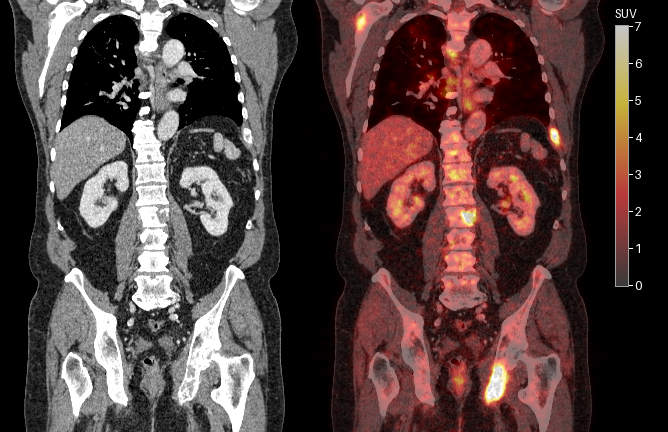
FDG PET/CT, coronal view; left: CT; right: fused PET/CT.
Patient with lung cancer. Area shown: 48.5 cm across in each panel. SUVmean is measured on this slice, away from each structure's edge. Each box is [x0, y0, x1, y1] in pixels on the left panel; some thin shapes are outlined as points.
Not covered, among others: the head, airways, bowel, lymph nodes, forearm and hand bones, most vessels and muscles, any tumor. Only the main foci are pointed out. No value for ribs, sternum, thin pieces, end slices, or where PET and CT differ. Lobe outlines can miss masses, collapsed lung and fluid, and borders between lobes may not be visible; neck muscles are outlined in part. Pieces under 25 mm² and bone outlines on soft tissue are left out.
The plane lies in the back part of the trunk.
The left kidney is at [179, 165, 232, 235], SUVmean 2.7, above the liver. Right kidney [79, 161, 128, 226]: SUVmean 2.7, above the liver. The liver is at [52, 116, 125, 199], SUVmean 2.2. Left lower lobe [179, 91, 241, 128]: SUVmean 0.6, well below the liver. Right lower lobe [60, 64, 138, 141]: SUVmean 0.6, well below the liver. Left upper lobe, [166, 13, 237, 98], SUVmean 0.7, well below the liver. Right upper lobe, [71, 16, 137, 78], SUVmean 0.6, well below the liver. Spleen, outline 204,128 213,129 214,133 220,133 234,144 239,149 239,156 232,160 226,157 222,149 220,151 214,150 212,147 212,132 205,132 204,130 190,132 191,129, SUVmean 1.5, below the liver. Aorta, [157, 109, 178, 139] and [162, 39, 183, 67], SUVmean 1.9, similar to the liver. The portal and splenic vein is at [209, 155, 214, 158]. Pulmonary artery [176, 62, 190, 74]: SUVmean 2.0, similar to the liver. Left gluteus medius, [229, 279, 260, 347], SUVmean 0.9. Right gluteus medius [51, 283, 84, 358]: SUVmean 1.2. Left gluteus minimus, [219, 303, 237, 351], SUVmean 0.9. Right gluteus minimus, [75, 304, 96, 352], SUVmean 1.0. The left psoas is at [169, 196, 189, 282], SUVmean 1.2. Left iliopsoas [193, 278, 225, 315]: SUVmean 0.8. Right psoas [116, 193, 136, 284]: SUVmean 1.0. The right iliopsoas is at [87, 281, 113, 310], SUVmean 0.7. The left ilium, acetabulum and ischium are at outline 229,266 238,268 243,273 243,278 238,278 235,281 221,311 217,324 217,336 220,345 208,354 208,365 198,374 198,385 194,395 189,400 180,403 178,390 185,377 195,324 199,318 218,302 224,292 226,271, SUVmean 1.5 away from the focus. Right ilium, acetabulum and ischium outline 73,268 77,268 81,272 84,291 93,303 106,313 114,316 114,338 120,358 122,387 126,396 126,405 115,402 109,395 106,369 94,357 94,338 96,337 94,314 73,283 69,280 64,280 66,274: SUVmean 1.5. Sacrum, [139, 298, 168, 310], SUVmean 1.1. Right clavicle at [84, 0, 91, 2]. The left femur is at [203, 348, 253, 431], SUVmean 1.0. The right femur is at [62, 352, 91, 416], SUVmean 0.9. The left humerus is at [231, 0, 258, 11], SUVmean 0.7. The right humerus is at [47, 0, 58, 5]. The left scapula is at [234, 9, 245, 14]. The right scapula is at outline 63,0 83,0 85,3 84,8 79,14 74,15 66,22 61,29 48,59 40,95 38,79 49,50 49,20 52,10, SUVmean 1.3 outside the focus. Vertebrae (parts of 13 levels), [121, 0, 142, 7] and [157, 0, 175, 7] and [144, 9, 159, 13] and [141, 14, 161, 30] and [143, 31, 158, 45] and [144, 45, 154, 50] and [139, 121, 151, 124] and [132, 128, 156, 143] and [134, 144, 162, 160] and [135, 163, 165, 182] and [136, 185, 168, 205] and [138, 206, 168, 225] and [140, 229, 167, 248] and [137, 251, 168, 270] and [134, 276, 172, 298], SUVmean 2.5 outside the foci. The right ribs are at [122, 9, 138, 18] and [94, 13, 109, 21] and [79, 30, 86, 38] and [71, 46, 76, 55] and [67, 63, 72, 70] and [62, 80, 67, 89] and [61, 95, 65, 105] and [55, 119, 60, 130] and [51, 148, 54, 160] and [50, 181, 53, 190] and [57, 221, 62, 229]. Left ribs at [176, 0, 184, 7] and [163, 11, 168, 17] and [207, 20, 216, 25] and [223, 37, 229, 44] and [231, 54, 236, 64] and [235, 71, 239, 81] and [238, 92, 242, 100] and [242, 107, 246, 117] and [243, 128, 250, 142] and [254, 159, 257, 169] and [255, 189, 258, 198] and [246, 219, 251, 227].
Increased uptake in or close to the left kidney lies at [204, 175, 209, 180] and [216, 191, 222, 200]; highest among them: peak SUV 5.3 in this picture. Increased uptake in or close to the right kidney lies at [87, 208, 91, 213], [91, 201, 93, 203] and [108, 197, 111, 200]; brightest of these: peak SUV 4.5 in this picture.
An area of increased uptake lies in the left ischium, covering [177, 363, 200, 401]; peak above SUV 7, the top of the scale. There is a focus of increased uptake at the edge of a left rib (peak above SUV 7, the top of the scale), at [243, 128, 251, 143]. Focal uptake at the edge of the spine, at [153, 211, 168, 225]: peak above SUV 7, the top of the scale. Focal uptake in the right scapula, at [49, 15, 57, 28]: peak SUV 6.2 in this picture. There is a focus of increased uptake in the spine (peak SUV 5.2 in this picture), at [142, 170, 151, 178]. A focus of increased uptake lies in the chest, near the midline, next to the spine, at [138, 49, 150, 59]; peak SUV 5.0 in this picture.
Further areas of uptake in the abdomen or pelvis: [148, 378, 151, 381]; peak SUV 4.2 in this picture.